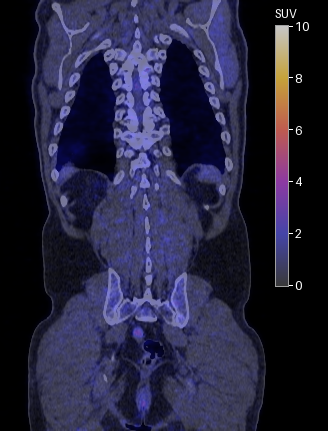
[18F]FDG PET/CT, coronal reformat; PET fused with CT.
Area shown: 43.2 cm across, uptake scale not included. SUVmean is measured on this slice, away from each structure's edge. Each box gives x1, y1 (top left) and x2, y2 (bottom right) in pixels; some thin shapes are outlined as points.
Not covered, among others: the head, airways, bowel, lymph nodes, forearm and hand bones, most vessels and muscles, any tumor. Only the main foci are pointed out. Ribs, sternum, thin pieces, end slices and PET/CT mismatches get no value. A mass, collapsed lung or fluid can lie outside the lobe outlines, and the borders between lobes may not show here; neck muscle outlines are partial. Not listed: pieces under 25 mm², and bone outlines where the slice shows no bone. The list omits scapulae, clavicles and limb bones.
The plane lies in the back part of the trunk.
Liver at x1=60 y1=167 x2=72 y2=177. The lower lobe of the left lung is at x1=159 y1=41 x2=223 y2=171, mean SUV 0.5. Lower lobe of the right lung x1=59 y1=56 x2=114 y2=177: mean SUV 0.5. Upper lobe of the right lung: x1=92 y1=54 x2=99 y2=59. The spleen is at x1=196 y1=165 x2=219 y2=183, mean SUV 1.4. Left paraspinal muscles x1=149 y1=174 x2=192 y2=297 and x1=140 y1=4 x2=159 y2=50 and x1=154 y1=159 x2=164 y2=166: mean SUV 1.0. The right paraspinal muscles are at x1=99 y1=176 x2=144 y2=295 and x1=112 y1=9 x2=133 y2=51, mean SUV 0.9. Left gluteus maximus x1=167 y1=298 x2=253 y2=430: mean SUV 0.7. Right gluteus maximus x1=40 y1=292 x2=99 y2=430 and x1=101 y1=392 x2=114 y2=406: mean SUV 0.7. Left gluteus medius, x1=188 y1=275 x2=211 y2=316, mean SUV 0.7. The right gluteus medius is at x1=86 y1=272 x2=107 y2=316, mean SUV 0.9. Left pelvic bone x1=171 y1=272 x2=187 y2=327: mean SUV 1.7. The right pelvic bone is at x1=103 y1=268 x2=122 y2=323 and x1=103 y1=375 x2=106 y2=381, mean SUV 1.5. Sacrum, outline 146,289 150,290 152,300 159,300 161,304 167,300 168,306 175,313 173,315 175,325 168,323 154,305 146,299 136,307 134,312 116,323 117,309 123,303 123,300 126,298 130,302 133,301 133,298 140,300 and x1=135 y1=309 x2=156 y2=321, mean SUV 1.4. Vertebrae (parts of 17 levels) x1=131 y1=0 x2=136 y2=6 and x1=134 y1=15 x2=137 y2=21 and x1=135 y1=28 x2=139 y2=38 and x1=155 y1=37 x2=156 y2=42 and x1=132 y1=41 x2=140 y2=53 and x1=115 y1=49 x2=125 y2=59 and x1=146 y1=49 x2=156 y2=59 and x1=124 y1=52 x2=147 y2=66 and x1=117 y1=66 x2=132 y2=78 and x1=138 y1=66 x2=153 y2=78 and x1=122 y1=77 x2=131 y2=91 and x1=140 y1=77 x2=149 y2=89 and x1=124 y1=94 x2=133 y2=108 and x1=143 y1=94 x2=149 y2=104 and x1=143 y1=107 x2=157 y2=130 and x1=120 y1=109 x2=137 y2=130 and x1=121 y1=131 x2=161 y2=149 and x1=124 y1=150 x2=132 y2=156 and x1=154 y1=150 x2=160 y2=156 and x1=131 y1=154 x2=149 y2=168 and x1=129 y1=163 x2=134 y2=175 and x1=154 y1=165 x2=158 y2=175 and x1=140 y1=174 x2=148 y2=186 and x1=155 y1=184 x2=157 y2=188 and x1=130 y1=186 x2=135 y2=198 and x1=143 y1=195 x2=148 y2=209 and x1=145 y1=217 x2=148 y2=231 and x1=145 y1=238 x2=149 y2=252 and x1=146 y1=257 x2=150 y2=271 and x1=145 y1=275 x2=151 y2=284: mean SUV 1.4. Right ribs at x1=96 y1=39 x2=109 y2=50 and x1=75 y1=51 x2=90 y2=66 and x1=104 y1=51 x2=111 y2=61 and x1=110 y1=64 x2=117 y2=74 and x1=69 y1=73 x2=79 y2=85 and x1=112 y1=79 x2=122 y2=89 and x1=65 y1=92 x2=74 y2=102 and x1=116 y1=94 x2=124 y2=102 and x1=60 y1=107 x2=68 y2=119 and x1=115 y1=111 x2=122 y2=121 and x1=54 y1=124 x2=62 y2=134 and x1=113 y1=127 x2=121 y2=136 and x1=49 y1=142 x2=56 y2=155 and x1=116 y1=148 x2=123 y2=156 and x1=51 y1=169 x2=57 y2=181 and x1=113 y1=171 x2=123 y2=183 and x1=61 y1=195 x2=65 y2=205. The left ribs are at x1=169 y1=24 x2=187 y2=36 and x1=160 y1=34 x2=170 y2=44 and x1=194 y1=51 x2=203 y2=61 and x1=158 y1=51 x2=165 y2=59 and x1=154 y1=64 x2=161 y2=72 and x1=199 y1=67 x2=208 y2=76 and x1=151 y1=77 x2=159 y2=85 and x1=204 y1=82 x2=214 y2=93 and x1=150 y1=90 x2=158 y2=100 and x1=209 y1=97 x2=218 y2=108 and x1=153 y1=107 x2=164 y2=117 and x1=216 y1=112 x2=224 y2=125 and x1=159 y1=126 x2=168 y2=134 and x1=221 y1=131 x2=229 y2=141 and x1=163 y1=146 x2=170 y2=155 and x1=225 y1=157 x2=231 y2=170 and x1=166 y1=171 x2=179 y2=183 and x1=219 y1=184 x2=224 y2=194 and x1=204 y1=204 x2=207 y2=209.